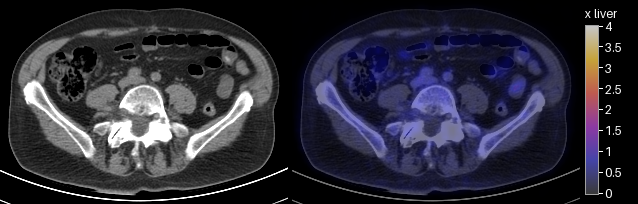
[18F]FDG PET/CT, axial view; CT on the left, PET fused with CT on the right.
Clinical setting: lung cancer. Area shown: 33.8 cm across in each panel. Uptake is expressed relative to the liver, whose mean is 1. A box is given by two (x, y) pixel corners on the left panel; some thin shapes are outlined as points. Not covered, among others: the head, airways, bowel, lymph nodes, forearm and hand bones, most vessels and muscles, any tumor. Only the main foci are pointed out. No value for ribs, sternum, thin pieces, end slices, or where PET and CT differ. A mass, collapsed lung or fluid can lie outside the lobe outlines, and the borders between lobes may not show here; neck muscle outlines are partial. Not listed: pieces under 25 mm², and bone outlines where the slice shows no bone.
Level of the iliac crests.
Outlined structures:
Left common iliac artery: (150, 72)-(160, 81)
Right common iliac artery: (128, 67)-(140, 77)
Left common iliac vein: (132, 77)-(144, 84)
Right common iliac vein: (118, 77)-(131, 87)
Left deep back muscles: (145, 145)-(184, 174); mean uptake 0.3 times the liver's
Right deep back muscles: (96, 141)-(133, 173); mean uptake 0.3 times the liver's
Left gluteus medius: (204, 118)-(243, 152); mean uptake 0.3 times the liver's
Right gluteus medius: outline (34, 108) (71, 138) (76, 144) (76, 153) (60, 146) (45, 133) (33, 113); mean uptake 0.3 times the liver's
Left psoas: (168, 85)-(194, 112); mean uptake 0.3 times the liver's
Right psoas: (87, 85)-(116, 111); mean uptake 0.3 times the liver's
Left ilium: outline (243, 92) (251, 97) (249, 109) (190, 157) (186, 152) (190, 138) (222, 120); mean uptake 0.5 times the liver's
Right ilium: outline (32, 81) (41, 86) (48, 101) (61, 116) (89, 137) (93, 147) (91, 156) (85, 156) (71, 136) (44, 111) (33, 103) (26, 102) (23, 90); mean uptake 0.6 times the liver's
Sacrum: (94, 123)-(119, 138) and (156, 124)-(170, 138) and (173, 124)-(186, 132)
Vertebra: (120, 85)-(166, 117) and outline (153, 128) (156, 128) (163, 139) (154, 139) (147, 146) (139, 141) (136, 154) (132, 154) (136, 144) (134, 139) (115, 136) (118, 133) (128, 132) (132, 136) (140, 138); mean uptake 0.7 times the liver's